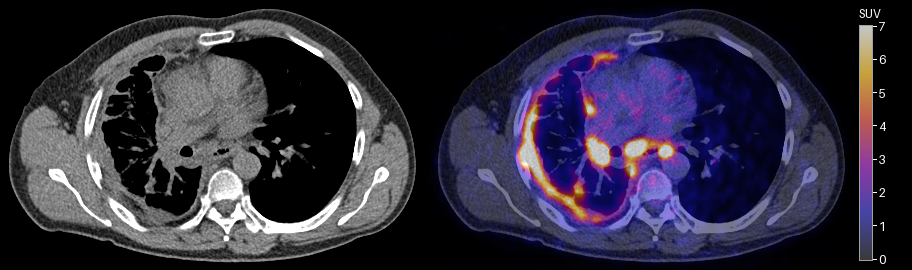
PET/CT with FDG, axial slice; left: CT; right: fused PET/CT.
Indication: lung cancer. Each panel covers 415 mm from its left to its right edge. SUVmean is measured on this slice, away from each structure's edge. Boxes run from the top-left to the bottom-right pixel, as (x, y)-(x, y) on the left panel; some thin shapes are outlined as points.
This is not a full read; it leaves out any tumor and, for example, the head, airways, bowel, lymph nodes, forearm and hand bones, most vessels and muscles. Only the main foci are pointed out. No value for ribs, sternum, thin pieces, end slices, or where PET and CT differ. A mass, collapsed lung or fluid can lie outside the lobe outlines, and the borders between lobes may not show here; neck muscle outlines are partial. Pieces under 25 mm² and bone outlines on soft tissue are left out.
The slice passes through the chest.
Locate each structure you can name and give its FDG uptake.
On this slice:
Left lower lobe: (249, 110)-(354, 221); SUVmean about 0.7
Right lower lobe: (141, 167)-(199, 216) and (122, 194)-(145, 213)
Left upper lobe: (212, 39)-(353, 138); SUVmean about 0.5
Right upper lobe: (100, 67)-(165, 196) and (151, 57)-(163, 69) and (178, 204)-(185, 212); SUVmean about 1.1
Myocardium: (246, 82)-(267, 109)
Aorta: (180, 82)-(213, 113) and (232, 150)-(260, 178); SUVmean about 1.7
Main pulmonary artery: (206, 56)-(245, 96); SUVmean about 1.6
Pulmonary artery: (164, 125)-(203, 150); SUVmean about 1.7
Left deep back muscles: (232, 224)-(267, 247); SUVmean about 0.8
Right deep back muscles: (186, 224)-(222, 244); SUVmean about 0.6
Left scapula: outline (381, 167) (387, 170) (387, 177) (376, 183) (369, 191) (365, 202) (339, 224) (342, 217) (360, 205) (373, 181) (375, 172)
Right scapula: outline (50, 169) (61, 170) (85, 206) (99, 218) (108, 220) (110, 224) (105, 224) (86, 211) (64, 183) (50, 176)
Sternum: (199, 30)-(234, 45)
Vertebrae (parts of two levels): (206, 170)-(242, 203) and (231, 205)-(245, 218) and (211, 208)-(220, 215) and (209, 214)-(242, 232) and (246, 221)-(257, 230)
Right ribs: (85, 88)-(102, 135) and (88, 157)-(101, 187) and (183, 199)-(208, 227) and (111, 201)-(145, 229)
Left ribs: (292, 37)-(320, 56) and (349, 82)-(360, 109) and (353, 131)-(363, 163) and outline (245, 197) (260, 215) (277, 225) (308, 221) (337, 198) (337, 204) (312, 228) (267, 231) (258, 226) (244, 209) (242, 202)
A focus of increased uptake lies in the chest, near the midline, next to the aorta and the right lower lobe, at (193, 139)-(246, 179); peak over SUV 7, where the scale ends. Increased uptake in the chest, right of the midline, next to the right upper lobe and the right lower lobe covers (88, 88)-(174, 223) (peak over SUV 7, where the scale ends). Focal uptake in the chest, right of the midline, next to the right upper lobe and the pulmonary artery, at (155, 134)-(183, 168): peak over SUV 7, where the scale ends. There is a focus of increased uptake in the chest, right of the midline, next to the right upper lobe (peak over SUV 7, where the scale ends), at (154, 97)-(167, 117). A focus of increased uptake lies in the chest, right of the midline, next to the right upper lobe, at (163, 52)-(187, 68); peak SUV 5.7 in this picture.